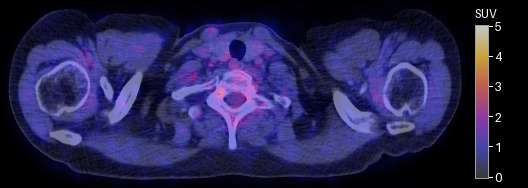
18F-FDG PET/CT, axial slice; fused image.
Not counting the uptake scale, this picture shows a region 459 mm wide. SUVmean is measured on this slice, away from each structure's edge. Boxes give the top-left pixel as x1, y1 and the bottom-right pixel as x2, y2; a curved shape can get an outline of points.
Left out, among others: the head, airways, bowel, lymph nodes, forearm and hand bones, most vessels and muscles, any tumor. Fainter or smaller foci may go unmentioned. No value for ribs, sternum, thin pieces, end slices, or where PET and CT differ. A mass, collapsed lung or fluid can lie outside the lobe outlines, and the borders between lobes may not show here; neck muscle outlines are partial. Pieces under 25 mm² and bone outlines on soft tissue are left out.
The slice passes through the thoracic inlet.
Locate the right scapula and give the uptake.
At x1=51 y1=129 x2=79 y2=145 and x1=101 y1=78 x2=113 y2=106; mean SUV 0.6.
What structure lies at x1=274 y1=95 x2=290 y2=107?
Left rib.
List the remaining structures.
Right clavicle: outline 141,69 141,79 130,106 120,119 110,123 101,113 112,106 126,84; mean SUV 0.9
Left lobe of the thyroid: x1=235 y1=36 x2=262 y2=60; mean SUV 1.2
Right lobe of the thyroid: x1=211 y1=35 x2=234 y2=60; mean SUV 1.2
Left scapula: x1=387 y1=116 x2=413 y2=133
Vertebrae (parts of three levels): x1=223 y1=71 x2=251 y2=83 and outline 220,81 238,88 250,84 255,94 277,104 274,110 254,108 241,116 234,128 236,145 233,148 229,147 226,118 206,100 and x1=189 y1=106 x2=199 y2=117; mean SUV 1.6
Right rib: x1=172 y1=83 x2=212 y2=99
Left paraspinal muscles: x1=238 y1=112 x2=270 y2=144; mean SUV 0.9
Right paraspinal muscles: x1=197 y1=112 x2=223 y2=142; mean SUV 0.9
Right humerus: x1=36 y1=60 x2=89 y2=115; mean SUV 0.6
Left clavicle: x1=334 y1=90 x2=376 y2=131; mean SUV 0.8
Left humerus: x1=381 y1=62 x2=427 y2=117; mean SUV 0.6